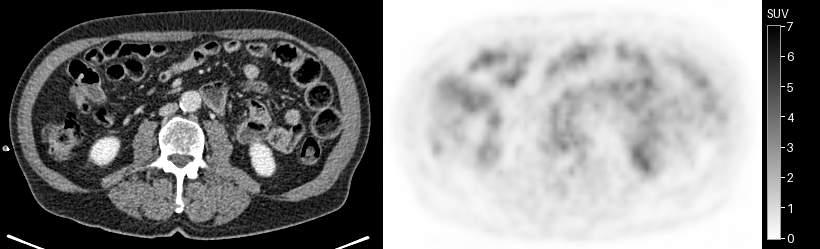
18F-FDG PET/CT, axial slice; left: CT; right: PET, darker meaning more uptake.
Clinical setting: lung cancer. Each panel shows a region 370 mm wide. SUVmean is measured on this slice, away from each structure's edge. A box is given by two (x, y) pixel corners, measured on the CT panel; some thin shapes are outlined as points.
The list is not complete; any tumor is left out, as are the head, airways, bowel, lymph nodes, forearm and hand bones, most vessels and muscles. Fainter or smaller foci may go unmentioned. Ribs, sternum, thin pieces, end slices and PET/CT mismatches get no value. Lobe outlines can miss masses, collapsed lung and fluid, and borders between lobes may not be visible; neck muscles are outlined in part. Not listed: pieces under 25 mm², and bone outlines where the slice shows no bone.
Abdominal level.
| Structure | Location | Uptake |
|---|---|---|
| left kidney | (249, 143)-(274, 175) | SUVmean 3.3 |
| right kidney | (89, 137)-(119, 164) | - |
| aorta | (180, 91)-(200, 112) | SUVmean 2.3 |
| inferior vena cava | (158, 103)-(177, 115) | - |
| left deep back muscles | (186, 176)-(245, 219) | SUVmean 0.8 |
| right deep back muscles | (112, 176)-(174, 218) | SUVmean 0.8 |
| left psoas | (205, 122)-(230, 164) | SUVmean 0.7 |
| right psoas | (134, 122)-(154, 159) | SUVmean 0.7 |
| vertebra | (152, 117)-(205, 212) | SUVmean 2.3 |